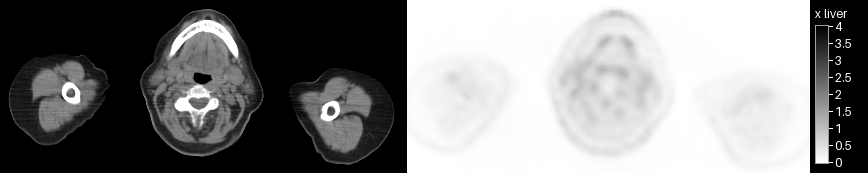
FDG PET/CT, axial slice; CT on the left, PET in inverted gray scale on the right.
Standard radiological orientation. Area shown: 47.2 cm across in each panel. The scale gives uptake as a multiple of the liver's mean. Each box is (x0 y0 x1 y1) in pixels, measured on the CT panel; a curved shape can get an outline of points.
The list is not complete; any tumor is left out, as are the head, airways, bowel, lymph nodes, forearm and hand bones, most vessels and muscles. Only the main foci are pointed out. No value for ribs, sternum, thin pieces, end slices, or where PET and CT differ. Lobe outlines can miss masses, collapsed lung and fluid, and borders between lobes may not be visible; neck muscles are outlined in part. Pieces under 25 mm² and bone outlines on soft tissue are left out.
Level of the upper cervical spine.
The left humerus is at (322 100 340 120), mean uptake 0.4 times the liver's. Right humerus, (62 82 79 102), mean uptake 0.4 times the liver's. The cervical vertebrae (parts of two levels) are at (192 85 204 95) and outline 189,90 198,96 204,90 209,92 209,97 192,96 187,99 189,105 197,111 187,105 182,110 177,109 175,106 175,103 180,98 187,96 186,92 and (209 98 217 107) and outline 208,104 214,107 203,115 201,125 194,125 190,112 184,108 187,106 197,112.